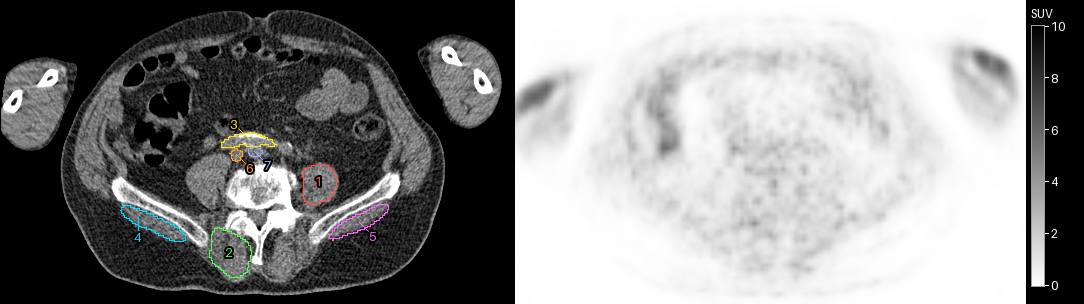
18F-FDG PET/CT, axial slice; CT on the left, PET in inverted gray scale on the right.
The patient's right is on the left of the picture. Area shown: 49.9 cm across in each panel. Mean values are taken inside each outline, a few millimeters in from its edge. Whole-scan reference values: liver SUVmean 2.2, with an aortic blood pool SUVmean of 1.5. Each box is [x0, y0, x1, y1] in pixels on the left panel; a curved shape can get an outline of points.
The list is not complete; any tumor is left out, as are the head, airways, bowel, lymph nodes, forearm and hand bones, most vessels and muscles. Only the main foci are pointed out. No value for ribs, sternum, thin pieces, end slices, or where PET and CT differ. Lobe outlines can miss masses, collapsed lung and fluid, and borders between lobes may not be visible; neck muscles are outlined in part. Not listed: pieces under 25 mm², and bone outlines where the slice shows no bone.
Lower abdomen, at the iliac crests.
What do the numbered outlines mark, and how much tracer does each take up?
1: left psoas muscle, mean SUV 1.2
2: right paraspinal muscles, mean SUV 1.3
3: right common iliac artery
4: right gluteus medius, mean SUV 0.7
5: left gluteus medius, mean SUV 1.0
6: right common iliac vein
7: left common iliac vein
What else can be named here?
Left common iliac artery: [275, 145, 287, 153]
Left paraspinal muscles: [268, 234, 310, 278]; mean SUV 1.6
Right psoas muscle: [188, 154, 228, 203]; mean SUV 0.9
Left iliac bone: outline 389,171 399,174 399,186 393,195 349,213 334,224 319,243 312,244 309,231 315,222 367,193; mean SUV 1.4
Right iliac bone: outline 118,176 154,201 196,222 207,233 207,244 198,246 170,220 136,204 118,200 111,187; mean SUV 1.3
Vertebrae (parts of two levels): [231, 165, 299, 223] and [226, 211, 245, 227] and [269, 211, 291, 226] and outline 241,216 258,231 269,216 279,216 287,228 272,227 268,231 262,242 260,263 252,261 257,249 254,238 247,233 240,235 231,227; mean SUV 1.7
Focal uptake in or next to an elbow, forearm or hand, at [459, 51, 492, 77]: SUV up to 6.2 here. Focal uptake in or next to an elbow, forearm or hand, at [3, 81, 37, 111]: SUV up to 6.1 here.
There is also increased uptake at [144, 137, 161, 154] and [142, 111, 149, 118] (brightest of these: SUV up to 5.7 here), outside the named organs.